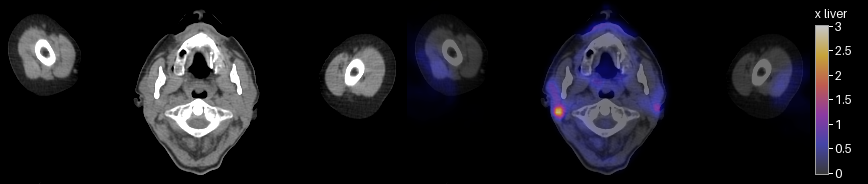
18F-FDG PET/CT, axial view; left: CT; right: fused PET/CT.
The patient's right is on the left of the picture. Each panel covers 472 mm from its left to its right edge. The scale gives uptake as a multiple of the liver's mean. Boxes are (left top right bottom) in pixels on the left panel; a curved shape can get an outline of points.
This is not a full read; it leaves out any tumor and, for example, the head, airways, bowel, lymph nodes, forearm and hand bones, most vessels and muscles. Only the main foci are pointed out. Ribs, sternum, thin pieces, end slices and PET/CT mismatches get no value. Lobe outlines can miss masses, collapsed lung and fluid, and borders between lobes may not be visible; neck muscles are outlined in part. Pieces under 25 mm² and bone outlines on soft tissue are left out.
Level of the upper cervical spine.
Left humerus, (345 59 364 84), about 0.0 x liver. Right humerus, (35 39 54 65), about 0.0 x liver. The cervical vertebrae (parts of two levels) are at outline 197,99 212,107 226,110 231,116 218,121 215,127 203,135 194,136 165,114 177,106 and (193 105 201 114), about 0.1 x liver.
There is a focus of increased uptake at the level of the upper neck, far right of the midline (up to 2.7 x liver), at (147 106 155 116).